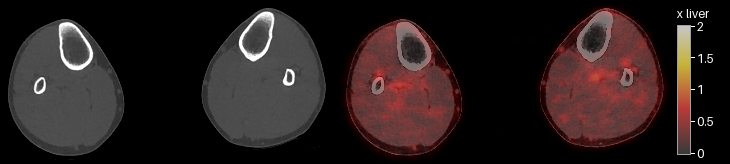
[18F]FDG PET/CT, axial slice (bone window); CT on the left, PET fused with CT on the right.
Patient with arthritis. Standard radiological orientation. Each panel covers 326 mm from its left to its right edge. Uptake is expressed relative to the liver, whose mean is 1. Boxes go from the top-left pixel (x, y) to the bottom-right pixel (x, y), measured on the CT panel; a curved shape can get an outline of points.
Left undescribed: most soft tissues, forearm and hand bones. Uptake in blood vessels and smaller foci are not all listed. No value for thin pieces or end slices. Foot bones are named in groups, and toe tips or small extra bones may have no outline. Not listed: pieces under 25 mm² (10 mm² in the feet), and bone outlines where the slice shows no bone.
Lower legs.
| Structure | Location | Uptake |
|---|---|---|
| left fibula | (282, 68) to (295, 86) | - |
| right fibula | (33, 76) to (46, 93) | - |
| left tibia | (239, 10) to (275, 61) | mean uptake 0.1 times the liver's |
| right tibia | (58, 21) to (92, 70) | mean uptake 0.1 times the liver's |